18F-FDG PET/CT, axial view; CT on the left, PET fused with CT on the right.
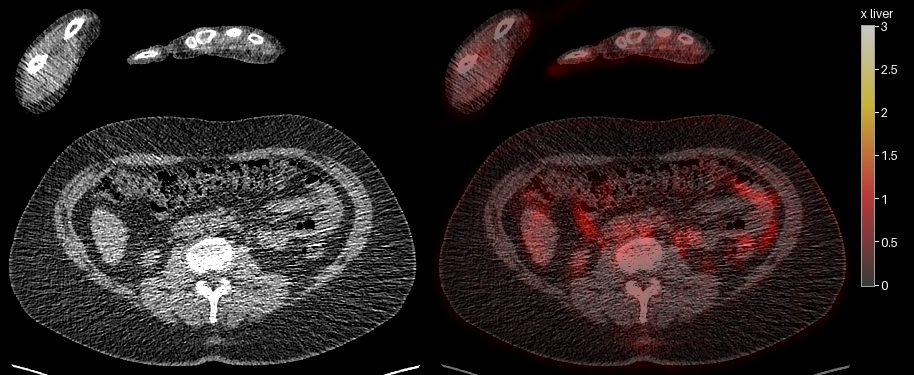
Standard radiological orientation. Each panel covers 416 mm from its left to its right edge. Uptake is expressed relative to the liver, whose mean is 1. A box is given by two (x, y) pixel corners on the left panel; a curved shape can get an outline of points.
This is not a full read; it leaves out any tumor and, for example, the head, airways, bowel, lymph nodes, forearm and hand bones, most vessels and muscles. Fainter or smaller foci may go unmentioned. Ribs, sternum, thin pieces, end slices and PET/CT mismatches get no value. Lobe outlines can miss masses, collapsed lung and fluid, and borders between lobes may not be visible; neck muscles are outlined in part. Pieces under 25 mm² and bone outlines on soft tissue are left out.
Abdomen.
Right kidney: (139, 246)-(160, 273). The liver is at (89, 202)-(129, 267). The aorta is at (207, 218)-(222, 232). Inferior vena cava, (182, 223)-(203, 237), mean uptake 0.7 times the liver's. Left deep back muscles, (220, 286)-(280, 323), mean uptake 0.2 times the liver's. Right deep back muscles (148, 292)-(207, 323): mean uptake 0.2 times the liver's. Left psoas (234, 246)-(257, 277): mean uptake 0.2 times the liver's. The right psoas is at (164, 246)-(187, 283), mean uptake 0.2 times the liver's. Vertebrae (parts of two levels), (188, 238)-(231, 272) and (221, 278)-(230, 289) and (197, 281)-(203, 292) and outline (203, 286) (208, 287) (212, 292) (223, 286) (227, 292) (217, 298) (216, 315) (214, 316) (216, 320) (214, 322) (211, 322) (211, 303) (205, 295) (200, 294) (200, 289), mean uptake 0.6 times the liver's.